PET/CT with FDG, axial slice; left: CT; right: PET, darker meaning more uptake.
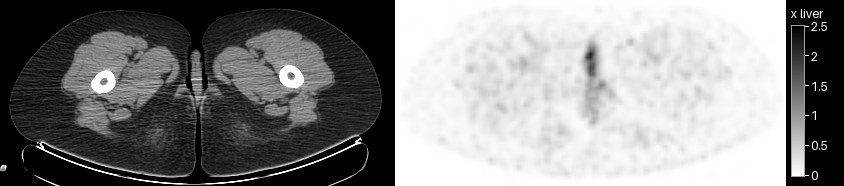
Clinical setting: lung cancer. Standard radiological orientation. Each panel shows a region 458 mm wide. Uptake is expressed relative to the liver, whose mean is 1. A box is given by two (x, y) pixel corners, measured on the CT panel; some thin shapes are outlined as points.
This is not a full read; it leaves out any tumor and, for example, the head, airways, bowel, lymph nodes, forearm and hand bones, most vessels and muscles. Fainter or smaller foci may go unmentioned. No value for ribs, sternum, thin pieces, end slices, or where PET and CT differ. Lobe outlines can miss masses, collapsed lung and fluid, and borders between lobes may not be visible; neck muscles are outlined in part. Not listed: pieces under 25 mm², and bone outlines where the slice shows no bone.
Level of the upper thighs, below the pelvic bones.
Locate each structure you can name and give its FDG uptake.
Structures:
Left gluteus maximus: (290, 97)-(313, 123); mean uptake 0.2 times the liver's
Right gluteus maximus: (79, 102)-(107, 129); mean uptake 0.3 times the liver's
Left femur: (279, 65)-(303, 87); mean uptake 0.3 times the liver's
Right femur: (91, 70)-(115, 93); mean uptake 0.3 times the liver's